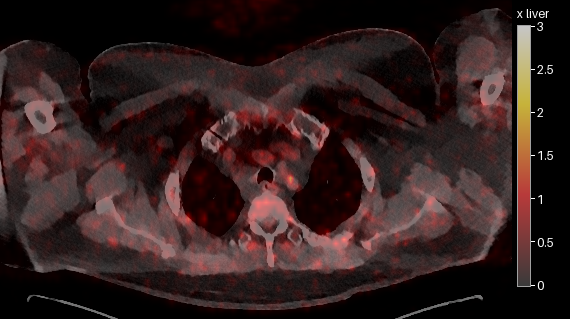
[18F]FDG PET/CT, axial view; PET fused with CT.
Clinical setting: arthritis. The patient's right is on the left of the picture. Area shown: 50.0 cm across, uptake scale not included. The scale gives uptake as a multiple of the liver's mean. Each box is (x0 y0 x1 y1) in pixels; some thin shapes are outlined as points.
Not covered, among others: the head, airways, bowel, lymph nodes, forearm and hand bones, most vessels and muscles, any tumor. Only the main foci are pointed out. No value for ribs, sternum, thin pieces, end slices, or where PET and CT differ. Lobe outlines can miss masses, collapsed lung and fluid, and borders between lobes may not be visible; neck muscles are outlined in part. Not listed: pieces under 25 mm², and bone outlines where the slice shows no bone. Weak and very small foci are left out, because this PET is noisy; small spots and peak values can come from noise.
Chest.
On this slice:
- Upper lobe of the left lung: (293 137 363 234); about 0.2 x liver
- Upper lobe of the right lung: (179 154 243 236); about 0.2 x liver
- Left paraspinal muscles: (275 238 305 265); about 0.4 x liver
- Right paraspinal muscles: (232 238 265 266); about 0.4 x liver
- Left humerus: (480 71 504 104); about 0.2 x liver
- Right humerus: (24 100 54 133); about 0.2 x liver
- Left scapula: outline 427,195 440,201 440,211 427,211 410,227 386,237 378,237 372,241 368,250 364,241 381,232 401,228 412,221 424,207
- Right scapula: outline 104,197 111,197 115,211 129,228 142,230 165,241 174,254 161,256 158,244 149,237 121,227 111,213 98,213 96,201; about 0.2 x liver
- Vertebrae (parts of two levels): (249 194 287 219) and (250 221 261 230) and (276 221 287 230) and (287 231 301 245) and (238 232 251 248) and (265 234 274 265); about 0.7 x liver
- Right ribs: (201 123 220 151) and (164 170 177 214)
- Left ribs: (308 118 328 146) and (360 156 374 189) and outline 290,216 315,235 334,236 345,232 353,234 336,246 312,245 302,236 301,230 290,222